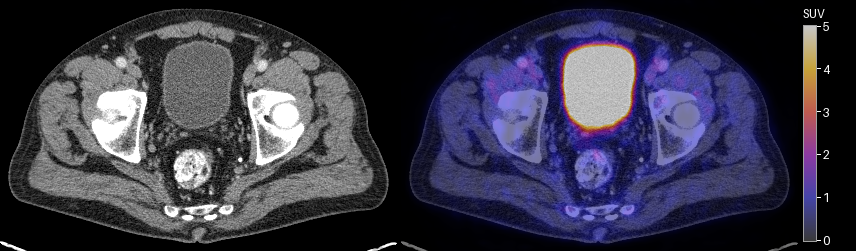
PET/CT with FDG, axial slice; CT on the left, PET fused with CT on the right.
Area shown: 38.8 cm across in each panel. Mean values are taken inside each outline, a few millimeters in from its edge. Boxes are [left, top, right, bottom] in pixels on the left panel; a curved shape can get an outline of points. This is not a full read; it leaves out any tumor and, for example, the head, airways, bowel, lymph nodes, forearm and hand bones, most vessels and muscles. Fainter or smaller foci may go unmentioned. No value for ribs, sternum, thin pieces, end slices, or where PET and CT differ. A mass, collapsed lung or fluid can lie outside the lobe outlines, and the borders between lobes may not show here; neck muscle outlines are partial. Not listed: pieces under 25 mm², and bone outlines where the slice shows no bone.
The slice passes through the pelvis.
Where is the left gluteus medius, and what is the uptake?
At [311, 103, 350, 163]; SUVmean 0.6.
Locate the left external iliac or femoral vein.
At [243, 66, 256, 85].
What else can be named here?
Left iliopsoas: [258, 58, 302, 88]; SUVmean 0.9
Sacrum: [182, 204, 217, 219] and [164, 206, 180, 216] and [219, 205, 232, 213]; SUVmean 0.9
Right gluteus maximus: [32, 161, 165, 225]; SUVmean 0.5
Left external iliac or femoral artery: [257, 60, 266, 71]
Right ilium and acetabulum: [94, 89, 145, 162]; SUVmean 0.6
Right external iliac or femoral artery: [115, 57, 126, 66]
Left gluteus minimus: outline 321,90 327,92 331,100 327,120 310,148 305,153 295,154 301,137 317,113; SUVmean 0.6
Right gluteus medius: [38, 106, 76, 162]; SUVmean 0.6
Urinary bladder: [163, 41, 232, 127]; peak above SUV 5, the top of the scale
Left femur: [270, 103, 302, 127]
Right iliopsoas: [81, 60, 130, 88]; SUVmean 1.0
Left gluteus maximus: outline 354,154 368,174 365,185 357,190 291,200 254,222 243,225 232,222 235,212 260,187 288,175 336,166; SUVmean 0.5
Right external iliac or femoral vein: [126, 63, 142, 77]
Right gluteus minimus: [66, 106, 100, 153]; SUVmean 0.5
Left ilium and acetabulum: [247, 89, 303, 165]; SUVmean 0.7